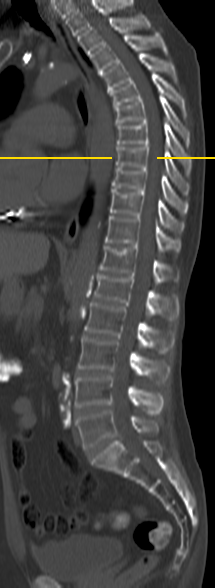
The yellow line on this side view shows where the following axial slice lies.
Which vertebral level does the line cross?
Level: T8.
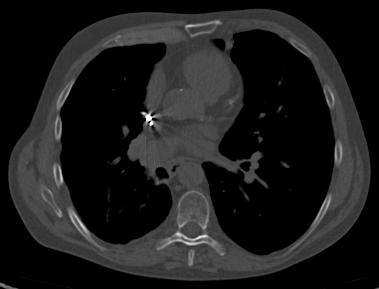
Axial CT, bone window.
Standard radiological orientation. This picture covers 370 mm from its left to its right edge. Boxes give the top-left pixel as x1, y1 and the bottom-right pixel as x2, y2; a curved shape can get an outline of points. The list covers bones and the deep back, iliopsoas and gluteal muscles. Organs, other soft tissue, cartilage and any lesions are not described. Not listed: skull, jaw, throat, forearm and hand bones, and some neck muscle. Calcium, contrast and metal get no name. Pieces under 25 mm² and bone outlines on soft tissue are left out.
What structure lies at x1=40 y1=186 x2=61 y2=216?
Right scapula.
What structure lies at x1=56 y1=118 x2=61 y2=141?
Right rib 6.
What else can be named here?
Right paraspinal muscles: x1=136 y1=245 x2=185 y2=263
Left rib 8: x1=283 y1=194 x2=330 y2=255
Right rib 5: x1=57 y1=81 x2=73 y2=109
Left rib 6: x1=323 y1=85 x2=333 y2=109
Right rib 4: x1=102 y1=36 x2=121 y2=46
Part of T7: x1=188 y1=248 x2=193 y2=264
T8: x1=177 y1=190 x2=209 y2=229 and outline 177,231 191,239 205,233 222,245 224,254 220,255 207,243 186,244 182,241 173,241 156,249 157,241
Right rib 7: x1=54 y1=164 x2=62 y2=189
Left rib 5: x1=291 y1=41 x2=310 y2=57
Sternum: x1=185 y1=21 x2=216 y2=36
Left rib 7: x1=334 y1=142 x2=341 y2=166
Left paraspinal muscles: x1=197 y1=248 x2=242 y2=267
Right rib 8: x1=68 y1=208 x2=105 y2=250